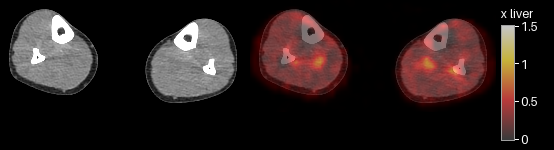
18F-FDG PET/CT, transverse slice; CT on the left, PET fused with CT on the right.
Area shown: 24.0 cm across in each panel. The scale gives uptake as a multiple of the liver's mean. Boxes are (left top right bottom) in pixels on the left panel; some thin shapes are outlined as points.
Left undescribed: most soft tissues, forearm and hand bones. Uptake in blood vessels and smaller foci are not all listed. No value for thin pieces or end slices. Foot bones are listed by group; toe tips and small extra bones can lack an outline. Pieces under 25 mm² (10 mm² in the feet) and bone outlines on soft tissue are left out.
Lower legs.
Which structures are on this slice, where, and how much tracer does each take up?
| Structure | Location | Uptake |
|---|---|---|
| left fibula | (203 59 215 74) | - |
| right fibula | (31 48 44 63) | - |
| left tibia | (174 22 198 51) | about 0.2 x liver |
| right tibia | (51 15 73 44) | about 0.2 x liver |